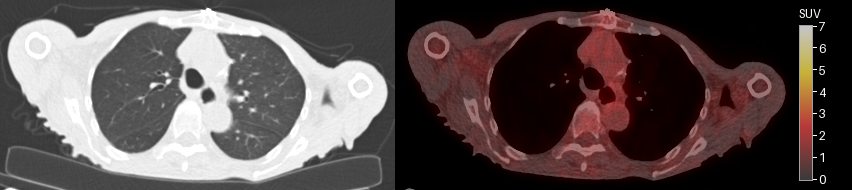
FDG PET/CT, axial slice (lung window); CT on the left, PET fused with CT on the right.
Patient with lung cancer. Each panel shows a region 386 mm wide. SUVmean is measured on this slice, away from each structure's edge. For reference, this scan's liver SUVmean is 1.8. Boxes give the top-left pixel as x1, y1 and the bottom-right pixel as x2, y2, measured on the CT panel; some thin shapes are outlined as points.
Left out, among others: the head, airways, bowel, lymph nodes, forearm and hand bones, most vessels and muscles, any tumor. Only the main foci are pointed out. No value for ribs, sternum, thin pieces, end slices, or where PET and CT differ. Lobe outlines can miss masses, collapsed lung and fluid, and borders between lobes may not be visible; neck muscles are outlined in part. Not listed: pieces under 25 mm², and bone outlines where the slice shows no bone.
Thoracic level.
The left lower lobe is at x1=210 y1=118 x2=283 y2=160, SUVmean 0.4, well below the liver. The right lower lobe is at x1=109 y1=110 x2=174 y2=152, SUVmean 0.3, well below the liver. The left upper lobe is at x1=218 y1=33 x2=305 y2=137, SUVmean 0.3, well below the liver. Right upper lobe x1=92 y1=22 x2=189 y2=138: SUVmean 0.3, well below the liver. Aorta, x1=193 y1=36 x2=226 y2=75 and x1=204 y1=101 x2=229 y2=131, SUVmean 1.5, below the liver. Left deep back muscles, x1=190 y1=153 x2=217 y2=171, SUVmean 0.9. Right deep back muscles, x1=155 y1=152 x2=182 y2=168, SUVmean 0.8. The left humerus is at x1=348 y1=73 x2=371 y2=97, SUVmean 0.9. The right humerus is at x1=25 y1=32 x2=49 y2=58, SUVmean 1.0. The left scapula is at outline 301,138 306,142 304,148 297,154 286,158 283,166 277,166 265,173 254,175 255,172 265,171 276,165 279,158 284,159. The right scapula is at outline 66,99 74,99 77,102 79,115 89,136 92,148 101,156 107,158 108,162 103,160 90,147 86,132 73,121 66,105. The sternum is at x1=178 y1=13 x2=232 y2=30. Vertebrae (parts of two levels), x1=186 y1=102 x2=197 y2=108 and x1=173 y1=106 x2=202 y2=138 and x1=153 y1=143 x2=206 y2=158 and x1=183 y1=163 x2=186 y2=169, SUVmean 1.6. Right ribs at x1=110 y1=30 x2=126 y2=48 and x1=89 y1=69 x2=94 y2=83 and x1=86 y1=98 x2=91 y2=109 and x1=92 y1=119 x2=97 y2=134 and x1=107 y1=146 x2=128 y2=158. Left ribs: x1=283 y1=46 x2=294 y2=63 and x1=306 y1=89 x2=309 y2=101 and x1=301 y1=107 x2=306 y2=118 and x1=290 y1=126 x2=297 y2=137 and x1=264 y1=147 x2=280 y2=163.